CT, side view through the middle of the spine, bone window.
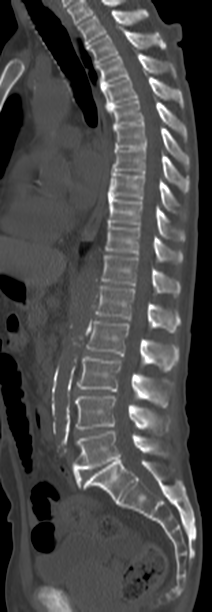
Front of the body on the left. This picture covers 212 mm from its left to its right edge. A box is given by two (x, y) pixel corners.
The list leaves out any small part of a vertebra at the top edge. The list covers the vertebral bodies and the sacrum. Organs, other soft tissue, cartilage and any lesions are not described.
[{"structure": "T1", "location": "(70, 0)-(90, 21) (cut by the top edge)"}, {"structure": "T2", "location": "(80, 19)-(104, 40)"}, {"structure": "T3", "location": "(90, 38)-(116, 61)"}, {"structure": "T4", "location": "(100, 59)-(126, 81)"}, {"structure": "T5", "location": "(107, 80)-(134, 102)"}, {"structure": "T6", "location": "(114, 102)-(141, 123)"}, {"structure": "T7", "location": "(117, 124)-(147, 147)"}, {"structure": "T8", "location": "(118, 150)-(145, 170)"}, {"structure": "T9", "location": "(115, 174)-(144, 196)"}, {"structure": "T10", "location": "(109, 199)-(141, 224)"}, {"structure": "T11", "location": "(107, 227)-(139, 252)"}, {"structure": "T12", "location": "(103, 256)-(137, 283)"}, {"structure": "L1", "location": "(97, 286)-(134, 318)"}, {"structure": "L2", "location": "(88, 321)-(128, 353)"}, {"structure": "L3", "location": "(81, 359)-(120, 391)"}, {"structure": "L4", "location": "(77, 396)-(114, 428)"}, {"structure": "L5", "location": "(78, 431)-(118, 468)"}, {"structure": "sacrum and coccyx", "location": "(85, 457)-(196, 599)"}]